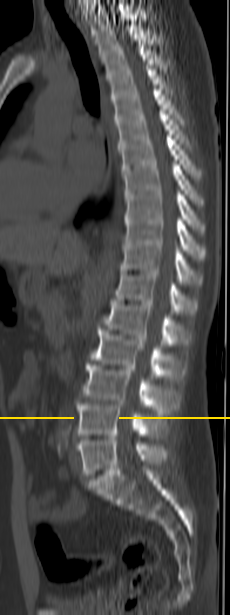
The yellow line on this side view shows where the following axial slice lies.
The line crosses the L4 vertebral body.
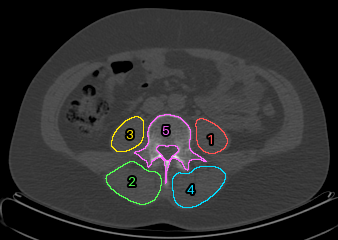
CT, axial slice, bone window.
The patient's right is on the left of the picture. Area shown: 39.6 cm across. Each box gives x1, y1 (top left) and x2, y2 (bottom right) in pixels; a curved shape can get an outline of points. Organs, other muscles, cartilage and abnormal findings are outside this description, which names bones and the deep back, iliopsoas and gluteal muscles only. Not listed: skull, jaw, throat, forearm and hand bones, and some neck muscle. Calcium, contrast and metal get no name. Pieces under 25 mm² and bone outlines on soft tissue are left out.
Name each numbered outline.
1: left psoas
2: right deep back muscles
3: right psoas
4: left deep back muscles
5: L4 vertebra
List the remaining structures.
Part of L3: x1=175 y1=162 x2=182 y2=168